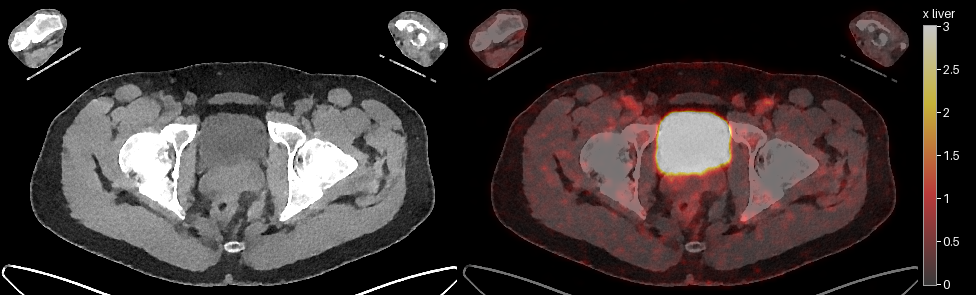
PET/CT with FDG, axial slice; left: CT; right: fused PET/CT.
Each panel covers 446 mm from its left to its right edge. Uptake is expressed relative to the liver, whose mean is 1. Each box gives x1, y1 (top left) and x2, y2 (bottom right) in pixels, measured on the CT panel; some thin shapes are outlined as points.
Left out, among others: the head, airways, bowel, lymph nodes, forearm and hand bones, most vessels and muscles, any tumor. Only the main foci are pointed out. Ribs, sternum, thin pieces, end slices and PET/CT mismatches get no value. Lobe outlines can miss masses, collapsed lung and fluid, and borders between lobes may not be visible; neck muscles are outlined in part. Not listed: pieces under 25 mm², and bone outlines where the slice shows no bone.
The slice passes through the pelvis.
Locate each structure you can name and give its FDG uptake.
The urinary bladder is at x1=199 y1=113 x2=266 y2=164, peak above 3 times the liver's mean, the top of the scale. Left femoral artery at x1=303 y1=98 x2=313 y2=110. Right femoral artery at x1=163 y1=95 x2=173 y2=107. Left femoral vein at x1=295 y1=102 x2=305 y2=116. Right femoral vein at x1=169 y1=102 x2=180 y2=113. Left gluteus maximus, outline 392,194 399,195 399,204 387,221 377,227 274,267 255,267 249,259 249,249 260,240 326,212 370,205, mean uptake 0.2 times the liver's. The right gluteus maximus is at outline 66,171 91,194 115,205 150,212 204,243 213,254 210,264 202,268 181,267 134,242 84,224 69,205, mean uptake 0.2 times the liver's. The right gluteus medius is at x1=63 y1=128 x2=103 y2=196, mean uptake 0.3 times the liver's. The right gluteus minimus is at outline 97,152 102,152 105,155 111,170 122,182 122,187 112,184 104,176 95,157. Left iliopsoas, x1=312 y1=106 x2=351 y2=145, mean uptake 0.2 times the liver's. The right iliopsoas is at x1=126 y1=98 x2=160 y2=122, mean uptake 0.3 times the liver's. The left acetabulum, superior pubic ramus and ischium are at outline 267,121 292,125 306,136 292,161 305,179 321,188 321,196 315,203 286,221 282,221 281,214 289,203 289,156 270,136, mean uptake 0.4 times the liver's. Right hip bone around the acetabulum, outline 169,124 197,125 191,141 182,148 178,159 175,196 183,218 140,192 140,185 162,176 172,160 172,147 160,136 160,131, mean uptake 0.4 times the liver's. The coccyx or lowest sacrum is at x1=224 y1=242 x2=241 y2=252. The left femur is at x1=298 y1=137 x2=360 y2=189, mean uptake 0.1 times the liver's. Right femur, x1=118 y1=131 x2=171 y2=184, mean uptake 0.1 times the liver's.